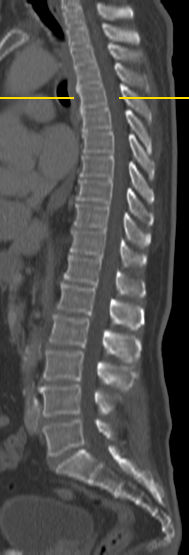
The yellow line on this side view shows where the following axial slice lies.
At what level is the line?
Level: T5.
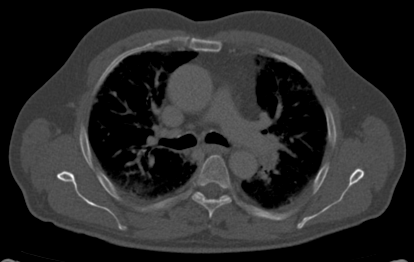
Axial CT, bone window.
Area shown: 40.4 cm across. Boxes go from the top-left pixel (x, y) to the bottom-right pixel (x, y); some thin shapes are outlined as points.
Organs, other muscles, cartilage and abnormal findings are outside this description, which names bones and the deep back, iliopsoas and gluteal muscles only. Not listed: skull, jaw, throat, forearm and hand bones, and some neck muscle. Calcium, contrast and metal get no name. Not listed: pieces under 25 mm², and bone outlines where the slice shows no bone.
| Structure | Location |
|---|---|
| T5 vertebra | (198, 155) to (229, 188) and (191, 193) to (230, 215) |
| left 3rd rib | (273, 55) to (303, 72) |
| left 4th rib | (325, 109) to (335, 148) |
| left 5th rib | (313, 164) to (327, 194) |
| left 6th rib | outline (231, 190) (234, 191) (240, 201) (249, 206) (273, 215) (276, 213) (278, 215) (279, 213) (286, 215) (287, 213) (287, 215) (281, 218) (255, 215) (236, 201) |
| right 3rd rib | (94, 45) to (146, 92) |
| right 4th rib | (81, 127) to (92, 168) |
| right 5th rib | (97, 173) to (120, 200) |
| right 6th rib | (156, 185) to (195, 207) |
| sternum | (190, 38) to (220, 51) |
| left scapula | outline (357, 168) (363, 171) (363, 176) (348, 188) (339, 201) (307, 220) (301, 227) (297, 226) (304, 217) (315, 214) (336, 201) (346, 188) (350, 175) |
| right scapula | outline (62, 171) (70, 172) (74, 177) (78, 191) (91, 202) (110, 210) (124, 228) (119, 227) (116, 219) (107, 210) (85, 201) (76, 192) (71, 182) (59, 179) (57, 175) |
| left deep back muscles | (214, 206) to (247, 229) |
| right deep back muscles | (171, 202) to (206, 226) |